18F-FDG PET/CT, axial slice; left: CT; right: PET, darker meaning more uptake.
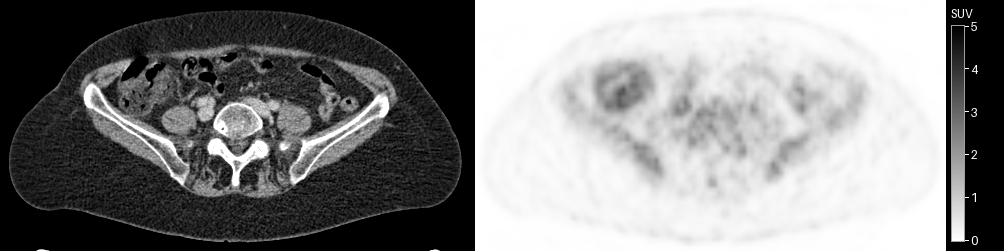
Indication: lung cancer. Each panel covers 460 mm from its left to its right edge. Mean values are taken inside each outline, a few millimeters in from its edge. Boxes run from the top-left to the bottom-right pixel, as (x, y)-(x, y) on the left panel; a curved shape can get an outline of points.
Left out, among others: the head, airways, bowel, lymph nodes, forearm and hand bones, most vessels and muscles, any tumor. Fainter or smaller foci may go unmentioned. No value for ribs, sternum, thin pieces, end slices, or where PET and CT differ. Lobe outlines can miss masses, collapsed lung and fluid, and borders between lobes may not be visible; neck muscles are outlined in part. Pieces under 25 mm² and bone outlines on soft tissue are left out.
Pelvic level.
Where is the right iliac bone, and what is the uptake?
Outline (88, 83) (97, 84) (107, 105) (116, 114) (171, 141) (175, 153) (187, 164) (183, 185) (140, 137) (85, 105) (84, 91); mean SUV 1.6.
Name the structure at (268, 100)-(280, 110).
Left iliac artery.
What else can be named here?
Sacrum: (279, 141)-(289, 150)
Vertebra: (213, 103)-(261, 137) and outline (218, 143) (223, 144) (235, 157) (246, 154) (252, 146) (257, 147) (263, 157) (245, 163) (238, 172) (238, 183) (235, 185) (232, 182) (233, 167) (220, 154) (213, 154); mean SUV 1.6
Left paraspinal muscles: (244, 164)-(284, 196); mean SUV 0.6
Right iliac artery: (196, 97)-(211, 106)
Left psoas muscle: (276, 104)-(309, 134); mean SUV 1.0
Right paraspinal muscles: (190, 155)-(229, 196); mean SUV 0.5
Right gluteus medius: outline (88, 112) (95, 112) (134, 135) (160, 158) (163, 166) (158, 168) (99, 131) (88, 119); mean SUV 0.8
Right iliacus muscle: (125, 115)-(157, 131)
Right iliac vein: (198, 106)-(212, 120)
Right psoas muscle: (164, 106)-(194, 131); mean SUV 1.0
Left gluteus medius: outline (376, 118) (381, 126) (371, 139) (335, 162) (315, 168) (316, 161) (330, 147); mean SUV 0.7
Left iliac bone: outline (381, 92) (388, 97) (386, 114) (375, 117) (330, 145) (312, 163) (303, 179) (292, 183) (288, 171) (298, 159) (302, 143) (323, 137) (354, 120); mean SUV 1.5
Left iliac vein: (245, 98)-(271, 117)
Left iliacus muscle: (312, 117)-(349, 137)